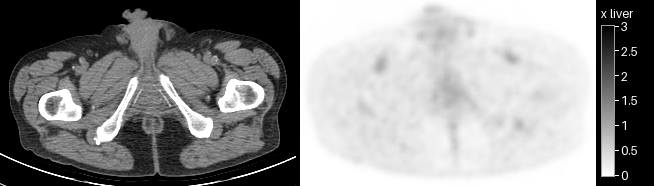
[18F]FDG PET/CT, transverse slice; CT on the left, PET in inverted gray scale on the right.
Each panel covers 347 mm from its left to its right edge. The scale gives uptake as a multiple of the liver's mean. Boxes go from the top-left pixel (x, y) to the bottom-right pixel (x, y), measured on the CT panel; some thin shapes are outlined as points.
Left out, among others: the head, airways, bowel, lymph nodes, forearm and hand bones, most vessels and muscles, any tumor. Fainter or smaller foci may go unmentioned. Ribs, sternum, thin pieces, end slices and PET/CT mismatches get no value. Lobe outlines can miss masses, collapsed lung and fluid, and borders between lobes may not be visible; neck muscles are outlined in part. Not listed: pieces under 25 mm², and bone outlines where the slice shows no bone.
The slice passes through the pelvis.
Left gluteus maximus (182, 123) to (259, 167): mean uptake 0.3 times the liver's. The right gluteus maximus is at (43, 133) to (131, 168), mean uptake 0.3 times the liver's. Left iliopsoas: (226, 72) to (232, 79). Right iliopsoas at (62, 80) to (70, 88). The left inferior pubic (ischiopubic) ramus and ischium are at outline (160, 75) (168, 79) (176, 94) (192, 111) (211, 120) (212, 127) (208, 136) (197, 137) (190, 131) (185, 117) (171, 102) (159, 81), mean uptake 0.4 times the liver's. Right inferior pubic (ischiopubic) ramus and ischium, outline (135, 77) (137, 84) (121, 114) (116, 134) (110, 140) (97, 143) (97, 129) (116, 111) (131, 79), mean uptake 0.3 times the liver's. The left femur is at (219, 79) to (264, 111), mean uptake 0.4 times the liver's. Right femur, (38, 89) to (80, 120), mean uptake 0.4 times the liver's.